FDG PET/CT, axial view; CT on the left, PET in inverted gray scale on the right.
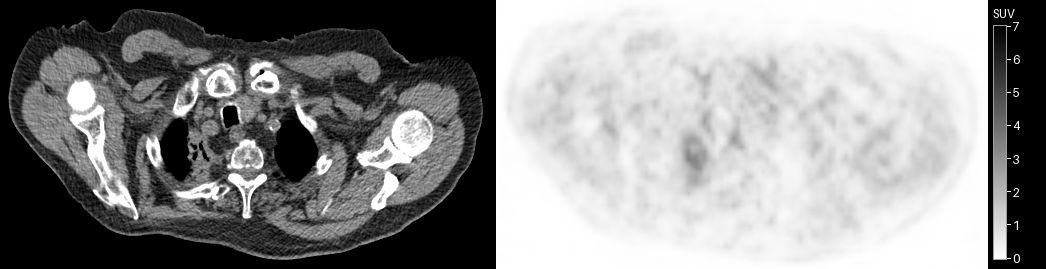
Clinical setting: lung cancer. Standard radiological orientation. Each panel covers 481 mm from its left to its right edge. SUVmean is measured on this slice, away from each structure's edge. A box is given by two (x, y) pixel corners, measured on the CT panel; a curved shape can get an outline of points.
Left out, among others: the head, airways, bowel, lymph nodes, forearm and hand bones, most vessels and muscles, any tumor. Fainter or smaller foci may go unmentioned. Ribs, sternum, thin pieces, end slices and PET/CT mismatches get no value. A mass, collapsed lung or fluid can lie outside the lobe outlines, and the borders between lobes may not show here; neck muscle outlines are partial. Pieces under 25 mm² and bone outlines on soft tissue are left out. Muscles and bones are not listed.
Lower neck and top of the chest.
[{"structure": "left upper lobe", "location": "(276, 123)-(315, 179)", "uptake": "SUVmean about 0.4"}, {"structure": "right upper lobe", "location": "(162, 121)-(205, 177)"}, {"structure": "left thyroid lobe", "location": "(238, 95)-(260, 121)", "uptake": "SUVmean about 1.2"}, {"structure": "right thyroid lobe", "location": "(232, 97)-(237, 104)"}]